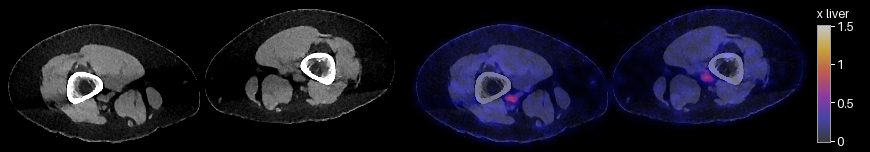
18F-FDG PET/CT, axial slice; left: CT; right: fused PET/CT.
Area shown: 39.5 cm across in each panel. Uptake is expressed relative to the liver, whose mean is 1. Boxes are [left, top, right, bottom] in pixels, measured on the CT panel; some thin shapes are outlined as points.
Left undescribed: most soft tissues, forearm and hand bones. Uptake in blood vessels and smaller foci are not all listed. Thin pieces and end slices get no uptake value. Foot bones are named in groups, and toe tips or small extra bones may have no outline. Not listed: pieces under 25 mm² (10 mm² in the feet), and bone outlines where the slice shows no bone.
Thigh level.
Left femur, [301, 51, 335, 84], about 0.1 x liver. Right femur [67, 71, 102, 103]: about 0.1 x liver.